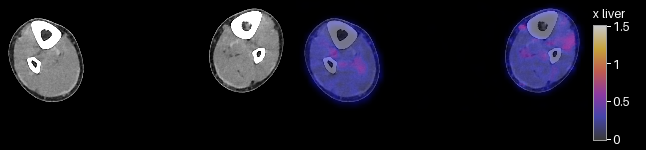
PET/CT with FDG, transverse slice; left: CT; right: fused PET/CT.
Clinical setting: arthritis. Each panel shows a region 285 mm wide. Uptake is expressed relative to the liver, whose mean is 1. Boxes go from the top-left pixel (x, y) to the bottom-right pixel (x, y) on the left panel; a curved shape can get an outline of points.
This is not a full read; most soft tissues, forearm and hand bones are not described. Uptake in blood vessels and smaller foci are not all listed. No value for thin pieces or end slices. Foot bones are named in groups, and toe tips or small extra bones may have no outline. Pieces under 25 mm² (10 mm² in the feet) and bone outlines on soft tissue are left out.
Lower legs.
Structures:
- Left fibula: (253, 47) to (264, 63)
- Right fibula: (27, 57) to (40, 73)
- Left tibia: (231, 11) to (261, 39); mean uptake 0.1 times the liver's
- Right tibia: (32, 20) to (60, 50); mean uptake 0.1 times the liver's